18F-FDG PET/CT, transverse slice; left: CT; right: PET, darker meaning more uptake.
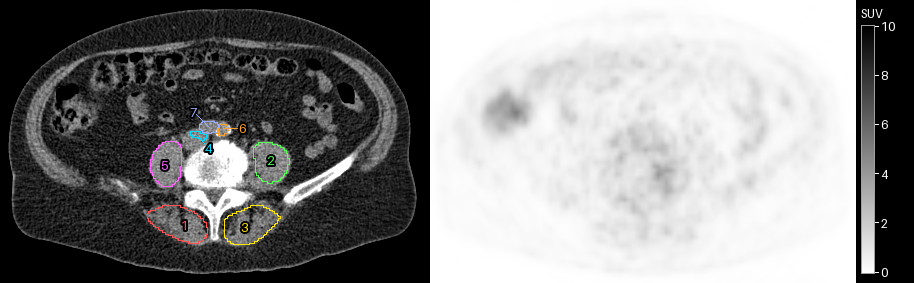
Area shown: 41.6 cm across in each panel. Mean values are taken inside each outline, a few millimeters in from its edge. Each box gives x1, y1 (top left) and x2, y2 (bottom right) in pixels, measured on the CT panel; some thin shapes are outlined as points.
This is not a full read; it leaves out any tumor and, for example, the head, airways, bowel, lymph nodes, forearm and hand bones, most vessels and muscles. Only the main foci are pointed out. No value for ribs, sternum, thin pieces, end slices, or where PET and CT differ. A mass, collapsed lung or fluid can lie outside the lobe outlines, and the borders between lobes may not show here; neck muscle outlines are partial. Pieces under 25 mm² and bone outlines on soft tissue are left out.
Lower abdomen, at the iliac crests.
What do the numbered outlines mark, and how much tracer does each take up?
1: right deep back muscles, SUVmean 0.8
2: left psoas, SUVmean 0.9
3: left deep back muscles, SUVmean 1.0
4: inferior vena cava
5: right psoas, SUVmean 0.9
6: left common iliac artery
7: right common iliac artery
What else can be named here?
Left ilium: outline 355,151 351,166 322,184 320,189 313,190 291,206 282,200 293,187 315,178; SUVmean 1.2
Right ilium: x1=115 y1=179 x2=129 y2=192 and x1=130 y1=191 x2=138 y2=200
Vertebrae (parts of two levels): x1=185 y1=141 x2=247 y2=186 and x1=227 y1=188 x2=246 y2=204 and x1=185 y1=190 x2=203 y2=206 and outline 224,193 231,194 238,204 221,213 217,238 213,240 210,237 210,219 203,210 190,204 196,196 204,196 215,207; SUVmean 2.0
Further areas of uptake in the abdomen or pelvis: x1=79 y1=104 x2=90 y2=117; peak SUV 5.0 in this picture.